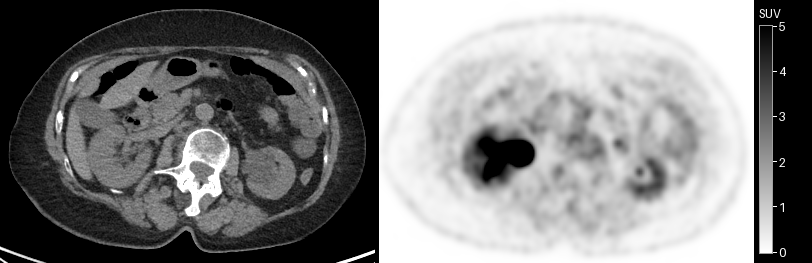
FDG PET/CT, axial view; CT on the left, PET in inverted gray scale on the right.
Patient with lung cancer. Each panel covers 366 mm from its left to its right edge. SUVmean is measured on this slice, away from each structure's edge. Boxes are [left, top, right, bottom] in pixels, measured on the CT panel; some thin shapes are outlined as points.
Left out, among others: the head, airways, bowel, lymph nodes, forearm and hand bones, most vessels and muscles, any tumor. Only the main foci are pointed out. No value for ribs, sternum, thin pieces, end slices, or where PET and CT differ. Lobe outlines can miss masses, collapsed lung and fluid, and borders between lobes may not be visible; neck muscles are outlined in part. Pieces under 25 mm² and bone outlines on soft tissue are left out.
The slice passes through the abdomen.
On this slice:
- Gallbladder: [75, 100, 115, 127]; SUVmean about 1.1
- Left kidney: [247, 146, 294, 199]; SUVmean about 2.5
- Right kidney: [87, 126, 151, 187]; over SUV 5, where the scale ends
- Liver: [109, 62, 157, 107] and [66, 109, 91, 179] and [81, 71, 100, 94]
- Pancreas: [153, 92, 183, 121]; SUVmean about 1.8
- Stomach: [147, 55, 220, 93]; SUVmean about 0.6
- Aorta: [195, 103, 212, 119]; SUVmean about 2.5
- Inferior vena cava: [159, 120, 174, 133]
- Left deep back muscles: [201, 193, 258, 233]; SUVmean about 1.2
- Right deep back muscles: [123, 181, 184, 227]; SUVmean about 1.2
- Left psoas: [229, 151, 236, 175]
- Right psoas: [158, 139, 171, 164]
- Vertebrae (parts of two levels): outline 200,129 216,132 228,145 225,161 217,173 220,185 217,194 209,179 215,169 204,162 192,160 188,164 193,176 183,180 181,189 172,174 156,172 178,166 183,160 188,137 and outline 189,178 196,185 197,190 211,183 214,191 206,192 199,197 196,214 186,212 193,197 187,188 183,190 182,188; SUVmean about 2.3
- Right ribs: [55, 113, 61, 132] and [65, 159, 71, 174]
- Left rib: [324, 111, 326, 120]
Increased uptake in or close to the right kidney lies at [97, 133, 155, 182]; peak over SUV 5, where the scale ends.